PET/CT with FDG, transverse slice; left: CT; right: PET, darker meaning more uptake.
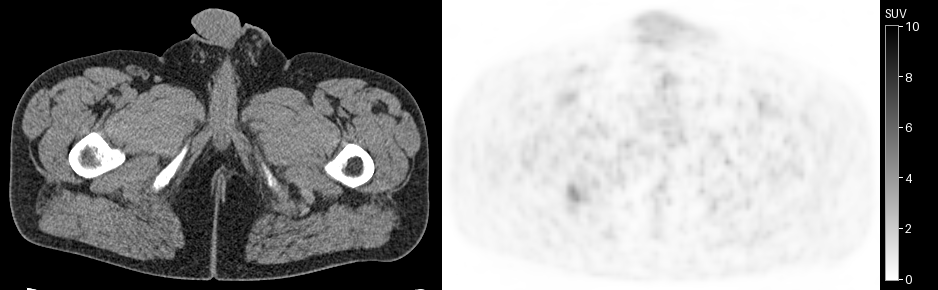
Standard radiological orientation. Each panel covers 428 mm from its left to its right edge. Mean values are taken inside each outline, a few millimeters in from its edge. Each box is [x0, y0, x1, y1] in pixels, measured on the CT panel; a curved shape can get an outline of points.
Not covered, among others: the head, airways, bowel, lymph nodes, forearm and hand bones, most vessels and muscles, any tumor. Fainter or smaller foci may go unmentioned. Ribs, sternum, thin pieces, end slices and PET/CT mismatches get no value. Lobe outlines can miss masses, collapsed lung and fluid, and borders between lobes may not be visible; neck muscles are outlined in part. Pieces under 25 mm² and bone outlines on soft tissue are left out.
Pelvis.
The left gluteus maximus is at [251, 206, 391, 261], mean SUV 0.6. The right gluteus maximus is at [45, 194, 181, 256], mean SUV 0.6. The left ischium is at [265, 168, 274, 185]. The right ischiopubic ramus and ischium are at outline 185,146 187,150 173,176 167,184 155,188 154,182 157,175. Left femur, [324, 144, 373, 187], mean SUV 0.8. The right femur is at [69, 132, 124, 177], mean SUV 1.1.